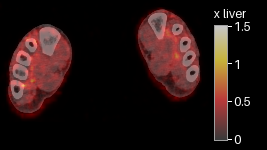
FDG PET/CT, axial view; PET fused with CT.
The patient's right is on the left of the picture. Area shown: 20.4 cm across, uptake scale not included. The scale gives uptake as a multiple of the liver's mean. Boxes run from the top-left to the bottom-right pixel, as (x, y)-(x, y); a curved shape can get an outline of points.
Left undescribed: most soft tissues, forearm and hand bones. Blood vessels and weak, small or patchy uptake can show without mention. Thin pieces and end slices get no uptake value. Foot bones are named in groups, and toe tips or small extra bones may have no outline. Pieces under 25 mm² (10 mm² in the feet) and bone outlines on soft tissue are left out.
The slice passes through the ankles or feet.
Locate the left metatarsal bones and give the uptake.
Outline (176, 23) (182, 27) (181, 34) (190, 40) (190, 48) (195, 55) (193, 62) (198, 71) (190, 82) (182, 62) (180, 37) (171, 30) and (148, 13)-(166, 39); mean uptake 0.1 times the liver's.
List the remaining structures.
Right metatarsal bones: outline (45, 27) (55, 29) (59, 39) (51, 55) (45, 54) (39, 46) (30, 55) (23, 91) (16, 99) (10, 86) (16, 55) (25, 48) (27, 39) (36, 38); mean uptake 0.2 times the liver's